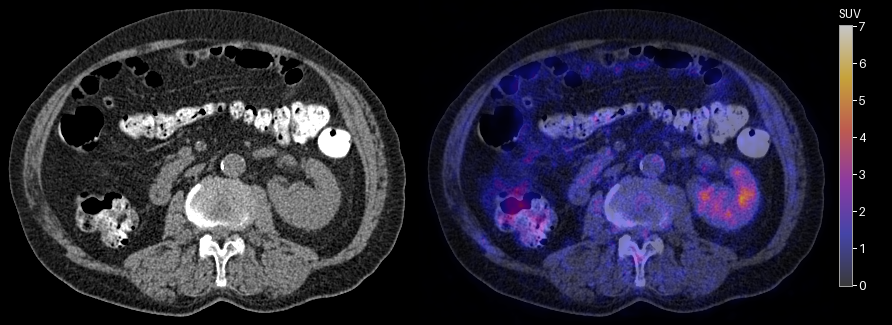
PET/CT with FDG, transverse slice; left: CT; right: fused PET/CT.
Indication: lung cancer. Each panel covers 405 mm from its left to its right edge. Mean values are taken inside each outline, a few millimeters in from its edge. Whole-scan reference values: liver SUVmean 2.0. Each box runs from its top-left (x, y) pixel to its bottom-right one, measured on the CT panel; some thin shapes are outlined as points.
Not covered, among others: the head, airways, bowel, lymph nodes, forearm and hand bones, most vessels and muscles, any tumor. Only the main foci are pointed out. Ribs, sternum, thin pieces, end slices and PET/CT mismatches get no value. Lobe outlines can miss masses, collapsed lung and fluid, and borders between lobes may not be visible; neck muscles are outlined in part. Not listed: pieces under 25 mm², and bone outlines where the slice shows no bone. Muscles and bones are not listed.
Abdominal level.
[{"structure": "left kidney", "location": "(267, 159) to (340, 228)"}, {"structure": "pancreas", "location": "(161, 159) to (188, 178)", "uptake": "mean SUV 1.6, below the liver"}, {"structure": "aorta", "location": "(221, 154) to (245, 176)", "uptake": "mean SUV 1.2, below the liver"}, {"structure": "IVC", "location": "(186, 165) to (201, 176)"}]
On PET there is increased uptake at (320, 191) to (330, 203), in or next to the left kidney (SUV up to 5.2 here).